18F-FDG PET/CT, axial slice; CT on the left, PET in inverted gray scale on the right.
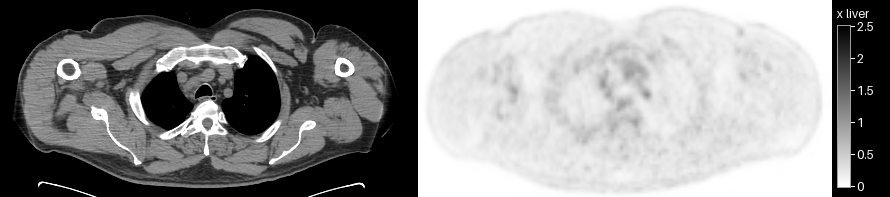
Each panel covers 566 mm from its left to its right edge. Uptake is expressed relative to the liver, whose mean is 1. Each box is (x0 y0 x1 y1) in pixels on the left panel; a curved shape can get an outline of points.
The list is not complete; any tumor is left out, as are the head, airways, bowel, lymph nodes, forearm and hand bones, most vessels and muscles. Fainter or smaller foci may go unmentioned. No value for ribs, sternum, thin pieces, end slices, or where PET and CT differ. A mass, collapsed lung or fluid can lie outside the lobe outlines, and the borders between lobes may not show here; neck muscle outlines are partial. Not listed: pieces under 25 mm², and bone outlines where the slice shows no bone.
Thoracic level.
Left lower lobe: (230 123 263 134). The left upper lobe is at (222 57 278 127), mean uptake 0.2 times the liver's. The right upper lobe is at (142 73 192 128), mean uptake 0.2 times the liver's. Left deep back muscles, (210 136 234 156), mean uptake 0.3 times the liver's. Right deep back muscles (177 134 202 155): mean uptake 0.3 times the liver's. Left humerus (334 58 353 76): mean uptake 0.3 times the liver's. Right humerus, (57 58 80 79), mean uptake 0.3 times the liver's. The left scapula is at outline 308,120 313,121 314,126 301,132 298,144 288,154 270,163 273,158 277,158 297,143 300,128, mean uptake 0.3 times the liver's. Right scapula, outline 92,106 102,108 106,112 110,133 135,156 139,163 135,163 132,154 112,139 105,122 93,117, mean uptake 0.3 times the liver's. The sternum is at (183 44 225 63). Vertebrae (parts of two levels) (195 101 216 115) and (209 115 227 134) and (182 116 206 136) and (205 137 208 154): mean uptake 0.6 times the liver's. Right ribs: (154 49 176 73) and (130 93 148 124) and outline 192,113 195,114 195,117 181,132 169,138 160,137 160,135 188,120. Left ribs at (233 48 247 66) and (254 48 276 74) and (219 113 225 122) and outline 277,122 279,123 276,130 270,136 264,141 256,141 264,134 268,128.